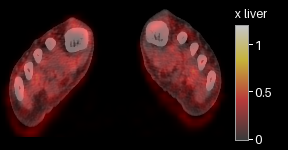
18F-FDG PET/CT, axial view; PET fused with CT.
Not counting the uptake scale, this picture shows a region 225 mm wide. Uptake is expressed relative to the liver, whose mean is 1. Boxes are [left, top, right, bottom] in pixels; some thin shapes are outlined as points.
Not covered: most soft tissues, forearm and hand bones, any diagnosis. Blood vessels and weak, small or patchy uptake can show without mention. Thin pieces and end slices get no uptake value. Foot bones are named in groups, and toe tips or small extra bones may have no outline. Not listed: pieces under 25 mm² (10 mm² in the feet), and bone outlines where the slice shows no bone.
The slice passes through the ankles or feet.
| Structure | Location | Uptake |
|---|---|---|
| left metatarsal bones | [146, 20, 168, 46] and [206, 71, 215, 90] and [197, 54, 206, 70] and [177, 31, 186, 43] and [190, 43, 197, 55] | mean uptake 0.2 times the liver's |
| right metatarsal bones | [65, 27, 87, 52] and [24, 49, 42, 79] and [14, 77, 23, 100] and [45, 38, 55, 49] | mean uptake 0.1 times the liver's |